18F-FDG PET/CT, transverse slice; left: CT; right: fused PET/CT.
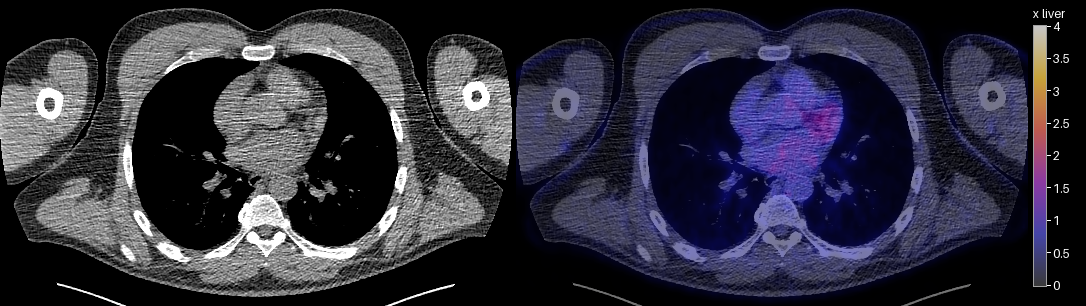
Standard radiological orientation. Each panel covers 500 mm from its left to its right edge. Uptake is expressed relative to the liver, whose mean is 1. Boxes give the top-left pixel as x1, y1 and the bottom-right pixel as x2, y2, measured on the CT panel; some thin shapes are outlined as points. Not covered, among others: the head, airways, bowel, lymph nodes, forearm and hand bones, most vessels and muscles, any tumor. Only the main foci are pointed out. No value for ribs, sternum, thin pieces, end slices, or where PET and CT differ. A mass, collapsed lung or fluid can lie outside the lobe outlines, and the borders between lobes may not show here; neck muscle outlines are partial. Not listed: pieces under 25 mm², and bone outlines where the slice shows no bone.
Chest.
Lower lobe of the left lung, x1=288 y1=164 x2=397 y2=246, about 0.3 x liver. Lower lobe of the right lung x1=136 y1=178 x2=252 y2=249: about 0.3 x liver. The middle lobe of the right lung is at x1=133 y1=72 x2=231 y2=182, about 0.2 x liver. Upper lobe of the left lung x1=281 y1=54 x2=397 y2=179: about 0.2 x liver. The upper lobe of the right lung is at x1=163 y1=58 x2=257 y2=80. The heart muscle is at x1=295 y1=98 x2=322 y2=117. Left atrium, x1=243 y1=131 x2=300 y2=170, about 1.0 x liver. Right atrium x1=214 y1=82 x2=245 y2=135: about 0.8 x liver. Right ventricle x1=263 y1=67 x2=303 y2=106: about 0.8 x liver. Aorta x1=243 y1=95 x2=278 y2=125 and x1=270 y1=175 x2=298 y2=200: about 0.8 x liver. Left paraspinal muscles, x1=272 y1=245 x2=316 y2=272, about 0.4 x liver. Right paraspinal muscles x1=220 y1=245 x2=260 y2=272: about 0.4 x liver. The left humerus is at x1=462 y1=81 x2=489 y2=110, about 0.2 x liver. Right humerus, x1=36 y1=88 x2=63 y2=119, about 0.2 x liver. The right scapula is at x1=123 y1=247 x2=132 y2=258. Sternum at x1=242 y1=45 x2=273 y2=60. Vertebrae (parts of two levels) x1=246 y1=195 x2=285 y2=227 and x1=249 y1=232 x2=257 y2=237 and x1=274 y1=232 x2=283 y2=237 and x1=248 y1=235 x2=283 y2=255: about 0.5 x liver. The right ribs are at x1=164 y1=58 x2=183 y2=74 and x1=124 y1=145 x2=133 y2=186 and x1=135 y1=212 x2=151 y2=235 and outline 243,225 247,227 246,233 226,255 209,257 210,252 233,239 241,231 and x1=158 y1=244 x2=188 y2=261. Left ribs: x1=337 y1=55 x2=350 y2=64 and x1=391 y1=111 x2=402 y2=141 and x1=395 y1=168 x2=405 y2=192 and x1=378 y1=208 x2=396 y2=235 and outline 286,220 297,236 314,245 354,248 354,252 350,257 307,255 285,232 283,226.